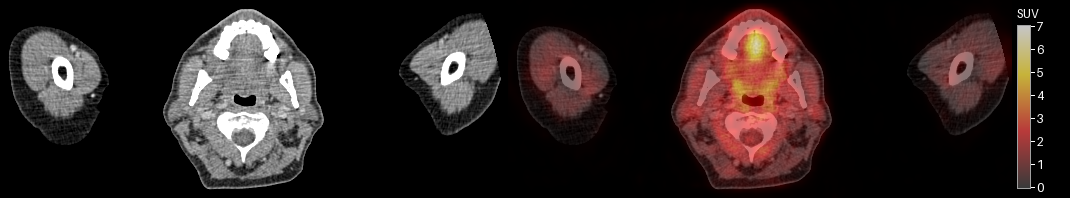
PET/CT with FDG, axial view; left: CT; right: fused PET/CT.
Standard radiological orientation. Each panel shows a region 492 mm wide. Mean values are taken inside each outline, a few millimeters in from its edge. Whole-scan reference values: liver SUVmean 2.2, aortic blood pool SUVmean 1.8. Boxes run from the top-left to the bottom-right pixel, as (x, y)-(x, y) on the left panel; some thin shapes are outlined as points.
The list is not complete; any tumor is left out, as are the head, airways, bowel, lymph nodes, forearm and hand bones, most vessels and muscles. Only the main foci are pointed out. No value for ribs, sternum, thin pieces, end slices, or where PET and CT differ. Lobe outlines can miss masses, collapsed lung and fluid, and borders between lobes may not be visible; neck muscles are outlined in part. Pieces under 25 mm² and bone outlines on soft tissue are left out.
Level of the upper cervical spine.
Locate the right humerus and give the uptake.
At (52, 56)-(72, 89); mean SUV 0.8.
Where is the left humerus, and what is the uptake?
At (441, 51)-(465, 85); mean SUV 0.9.
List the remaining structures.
Cervical vertebra: outline (226, 112) (263, 114) (268, 120) (263, 136) (246, 151) (243, 160) (240, 148) (246, 148) (256, 139) (255, 129) (233, 127) (226, 136) (218, 122); mean SUV 2.2
There is a focus of increased uptake at the level of the upper neck, over 4 cm in front of the spine, near the midline (SUV up to 6.3 here), at (235, 29)-(264, 69). An area of increased uptake lies at the level of the upper neck, near the midline, next to the spine, covering (219, 64)-(277, 112); SUV up to 4.6 here.